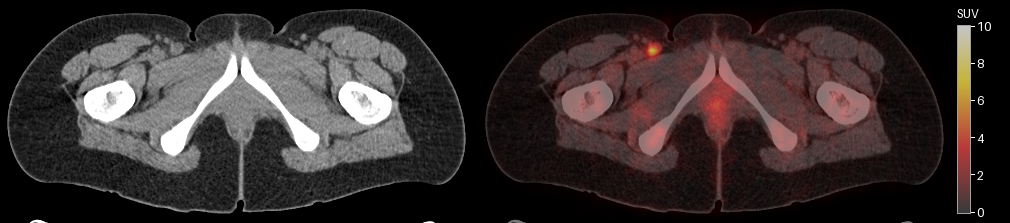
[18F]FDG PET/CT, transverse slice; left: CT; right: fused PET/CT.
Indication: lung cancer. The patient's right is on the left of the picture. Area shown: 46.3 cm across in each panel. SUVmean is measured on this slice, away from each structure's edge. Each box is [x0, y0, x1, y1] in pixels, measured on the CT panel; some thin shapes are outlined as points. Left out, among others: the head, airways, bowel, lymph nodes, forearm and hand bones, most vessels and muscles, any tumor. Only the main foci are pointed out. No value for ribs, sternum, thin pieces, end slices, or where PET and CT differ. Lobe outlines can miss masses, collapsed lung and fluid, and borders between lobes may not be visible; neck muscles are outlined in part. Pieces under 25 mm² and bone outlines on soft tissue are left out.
Pelvic level.
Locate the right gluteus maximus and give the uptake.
Outline 83,123 94,123 123,133 168,157 179,157 188,150 196,150 199,159 188,169 158,168 122,152 87,145 80,132; mean SUV 0.6.
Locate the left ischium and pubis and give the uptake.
Outline 244,55 257,77 270,87 291,116 316,133 317,143 313,149 301,149 297,145 288,121 244,79 241,74; mean SUV 1.5.
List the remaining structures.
Left gluteus maximus: [288, 121, 405, 171]; mean SUV 0.6
Right femur: [84, 81, 134, 121]; mean SUV 1.2
Left iliopsoas muscle: [329, 61, 350, 82]; mean SUV 1.0
Left femur: [339, 82, 391, 124]; mean SUV 1.4
Right ischium and pubis: outline 232,57 236,61 234,79 197,115 188,129 182,149 176,154 164,151 161,137 194,114 206,93 223,76; mean SUV 1.8
Right iliopsoas muscle: [121, 63, 143, 83]; mean SUV 1.2
Further areas of uptake in the abdomen or pelvis: [169, 46, 179, 56]; SUV up to 7.1 here.